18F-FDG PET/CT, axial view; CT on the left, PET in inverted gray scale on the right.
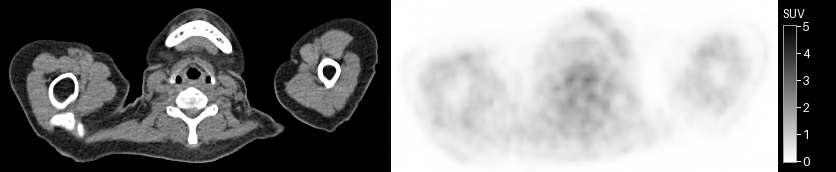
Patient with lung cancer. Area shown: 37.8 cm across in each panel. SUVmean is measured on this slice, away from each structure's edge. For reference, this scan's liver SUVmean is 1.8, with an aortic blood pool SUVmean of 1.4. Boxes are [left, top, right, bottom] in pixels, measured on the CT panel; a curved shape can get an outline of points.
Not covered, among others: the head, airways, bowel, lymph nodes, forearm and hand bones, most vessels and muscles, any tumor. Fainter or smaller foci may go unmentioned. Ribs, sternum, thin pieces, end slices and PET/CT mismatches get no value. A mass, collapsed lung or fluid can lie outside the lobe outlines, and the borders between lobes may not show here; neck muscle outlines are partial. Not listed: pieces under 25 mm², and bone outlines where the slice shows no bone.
Level of the middle cervical spine.
[{"structure": "left deep back muscles (part)", "location": "[198, 120, 220, 139]", "uptake": "SUVmean 1.0"}, {"structure": "right deep back muscles (part)", "location": "[160, 120, 183, 137]", "uptake": "SUVmean 1.2"}, {"structure": "right clavicle", "location": "[76, 123, 84, 136]"}, {"structure": "left humerus", "location": "[318, 59, 339, 88]", "uptake": "SUVmean 0.4"}, {"structure": "right humerus", "location": "[48, 73, 78, 111]", "uptake": "SUVmean 0.5"}, {"structure": "right scapula", "location": "[49, 112, 75, 129]"}, {"structure": "cervical vertebrae (parts of two levels)", "location": "[179, 88, 204, 101] and [176, 96, 187, 107] and [197, 96, 207, 107] and outline 211,105 216,105 216,112 205,116 195,125 196,143 188,141 190,125 180,116 171,116 167,113 167,107 173,107 188,119 196,119"}]